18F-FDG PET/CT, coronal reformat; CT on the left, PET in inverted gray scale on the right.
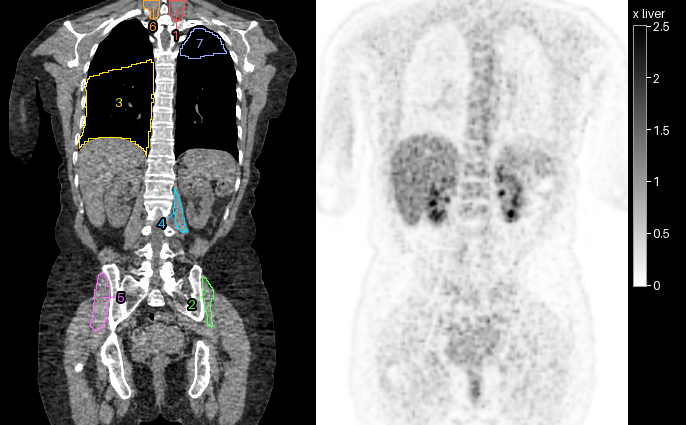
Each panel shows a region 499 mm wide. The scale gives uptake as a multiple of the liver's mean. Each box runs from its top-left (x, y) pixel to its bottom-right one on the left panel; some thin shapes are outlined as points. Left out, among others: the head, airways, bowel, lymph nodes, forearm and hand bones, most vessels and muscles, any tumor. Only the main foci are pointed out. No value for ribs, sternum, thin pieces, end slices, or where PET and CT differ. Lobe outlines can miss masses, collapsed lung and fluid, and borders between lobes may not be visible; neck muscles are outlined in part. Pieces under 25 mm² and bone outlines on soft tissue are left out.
The plane lies in the back part of the trunk.
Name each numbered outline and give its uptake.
1: left deep back muscles, mean uptake 0.4 times the liver's
2: left gluteus medius, mean uptake 0.2 times the liver's
3: right lower lobe, mean uptake 0.2 times the liver's
4: left psoas, mean uptake 0.2 times the liver's
5: right gluteus medius, mean uptake 0.2 times the liver's
6: right deep back muscles, mean uptake 0.4 times the liver's
7: left upper lobe, mean uptake 0.1 times the liver's
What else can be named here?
Right adrenal gland: (140, 163) to (142, 168)
Left kidney: (179, 170) to (213, 229); mean uptake 1.1 times the liver's
Right kidney: (104, 170) to (140, 228); mean uptake 1.3 times the liver's
Liver: (77, 138) to (143, 228); here 1.0 times the whole liver's mean
Left lower lobe: (175, 54) to (237, 160); mean uptake 0.3 times the liver's
Right upper lobe: (88, 21) to (151, 77); mean uptake 0.2 times the liver's
Spleen: (184, 149) to (235, 181); mean uptake 0.7 times the liver's
Left gluteus maximus: (214, 292) to (248, 424); mean uptake 0.3 times the liver's
Right gluteus maximus: (68, 372) to (97, 424) and (65, 299) to (90, 368); mean uptake 0.3 times the liver's
Right psoas: (126, 191) to (142, 247); mean uptake 0.4 times the liver's
Left hip bone: (188, 341) to (209, 398); mean uptake 0.3 times the liver's
Left ilium: (188, 265) to (203, 320); mean uptake 0.3 times the liver's
Right ilium, acetabulum and ischium: (101, 264) to (130, 398); mean uptake 0.3 times the liver's
Sacrum: (120, 276) to (147, 316) and (164, 278) to (189, 314) and (147, 289) to (164, 305); mean uptake 0.5 times the liver's
Right femur: (75, 363) to (81, 371)
Left scapula: outline (251, 22) (255, 22) (255, 24) (243, 35) (248, 45) (246, 61) (252, 66) (251, 71) (246, 71) (244, 69) (244, 57) (246, 55) (247, 47) (241, 34) (233, 29) (246, 31) and (213, 21) to (226, 25)
Right scapula: outline (65, 22) (68, 22) (77, 34) (86, 34) (84, 34) (81, 37) (81, 39) (78, 41) (78, 43) (76, 44) (77, 62) (75, 66) (69, 66) (68, 62) (75, 58) (75, 45) (77, 38) (71, 31) (68, 30) (65, 25) and (95, 22) to (105, 30)
Vertebrae (parts of 17 levels): (160, 4) to (167, 12) and (144, 9) to (148, 15) and (157, 15) to (170, 24) and (168, 19) to (184, 36) and (148, 22) to (162, 33) and (155, 34) to (161, 50) and (171, 34) to (175, 46) and (167, 48) to (170, 52) and (155, 53) to (174, 65) and (155, 67) to (173, 80) and (155, 81) to (172, 94) and (153, 95) to (171, 109) and (152, 110) to (171, 124) and (150, 126) to (172, 140) and (148, 142) to (173, 157) and (145, 160) to (173, 178) and (143, 180) to (172, 197) and (144, 201) to (170, 219) and (141, 227) to (149, 233) and (164, 227) to (173, 235) and (135, 243) to (151, 257) and (160, 243) to (175, 257) and (178, 251) to (182, 253) and (131, 261) to (151, 276) and (160, 262) to (173, 280); mean uptake 0.7 times the liver's
Right ribs: outline (136, 9) (140, 12) (138, 14) (132, 15) (131, 17) (122, 18) (121, 21) (116, 22) (109, 30) (104, 33) (105, 29) (110, 23) (114, 22) (116, 19) (121, 19) (122, 16) (126, 15) (130, 10) and (141, 22) to (148, 27) and (149, 37) to (153, 41) and (90, 45) to (96, 55) and (154, 50) to (156, 56) and (84, 62) to (89, 72) and (82, 79) to (85, 88) and (82, 97) to (85, 107) and (80, 116) to (84, 126) and (75, 133) to (79, 144) and (73, 151) to (76, 163) and (75, 174) to (76, 185) and (80, 204) to (82, 211)
Left ribs: (185, 21) to (200, 27) and (219, 32) to (229, 43) and (178, 37) to (184, 40) and (174, 48) to (177, 56) and (230, 51) to (236, 63) and (236, 70) to (240, 81) and (236, 88) to (240, 99) and (235, 106) to (239, 118) and (237, 126) to (240, 137) and (238, 151) to (241, 163) and (235, 179) to (239, 190) and (224, 208) to (227, 217)
On PET there is increased uptake at (183, 191) to (187, 194), (191, 210) to (196, 217) and (197, 201) to (199, 204), in or next to the left kidney (brightest of these: peak over 2.5 x liver, where the scale ends). Increased uptake in or close to the right kidney lies at (113, 199) to (119, 206), (115, 210) to (125, 219) and (118, 191) to (121, 194); highest among them: peak over 2.5 x liver, where the scale ends.